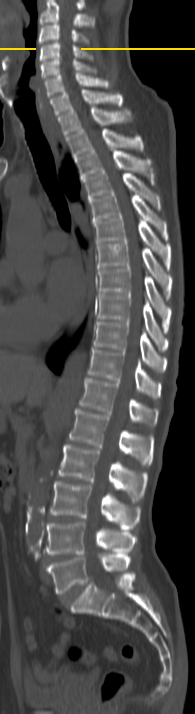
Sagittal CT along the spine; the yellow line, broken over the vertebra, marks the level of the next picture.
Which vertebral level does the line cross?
Level: C4.
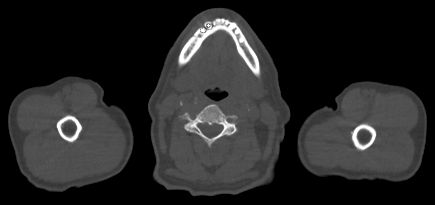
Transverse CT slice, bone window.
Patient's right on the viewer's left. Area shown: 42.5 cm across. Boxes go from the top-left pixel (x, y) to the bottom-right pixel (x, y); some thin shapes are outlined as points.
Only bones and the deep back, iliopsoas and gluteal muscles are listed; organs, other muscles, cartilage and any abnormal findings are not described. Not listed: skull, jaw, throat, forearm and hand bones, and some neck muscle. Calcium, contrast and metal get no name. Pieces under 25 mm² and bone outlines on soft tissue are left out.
Structures:
- C4 vertebra: (181, 105) to (236, 145)
- Left humerus: (352, 123) to (376, 150)
- Right humerus: (56, 114) to (81, 142)